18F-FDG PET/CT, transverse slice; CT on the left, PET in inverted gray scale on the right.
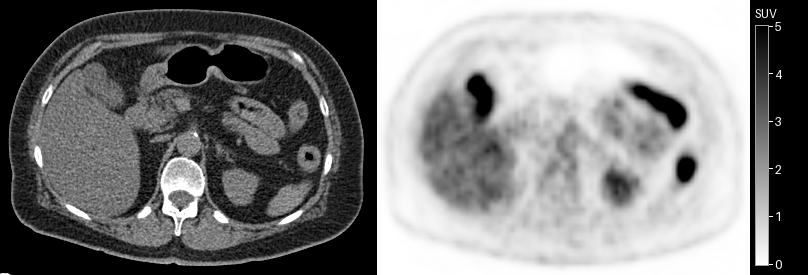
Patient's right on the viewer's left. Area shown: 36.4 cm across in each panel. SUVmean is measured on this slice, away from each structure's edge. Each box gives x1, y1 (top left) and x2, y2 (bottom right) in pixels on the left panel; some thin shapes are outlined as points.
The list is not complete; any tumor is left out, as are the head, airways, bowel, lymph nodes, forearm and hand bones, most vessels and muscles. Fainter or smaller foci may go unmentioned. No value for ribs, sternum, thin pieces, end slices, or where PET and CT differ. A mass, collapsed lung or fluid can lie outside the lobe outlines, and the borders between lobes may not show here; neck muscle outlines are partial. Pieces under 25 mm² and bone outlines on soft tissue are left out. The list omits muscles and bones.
Abdominal level.
| Structure | Location | Uptake |
|---|---|---|
| left adrenal gland | x1=215 y1=141 x2=231 y2=160 | - |
| gallbladder | x1=83 y1=63 x2=122 y2=106 | overlapped by the focus |
| left kidney | x1=221 y1=169 x2=259 y2=205 | SUVmean 3.5 |
| liver | x1=41 y1=71 x2=139 y2=214 and x1=158 y1=44 x2=185 y2=53 | SUVmean 2.7 |
| pancreas | x1=143 y1=89 x2=188 y2=131 | SUVmean 1.0 |
| spleen | x1=267 y1=181 x2=310 y2=216 | - |
| stomach | x1=141 y1=43 x2=269 y2=88 | SUVmean 0.1; in or next to it: peak above SUV 5, the top of the scale |
| aorta | x1=177 y1=131 x2=200 y2=156 | SUVmean 2.3 |
| inferior vena cava | x1=152 y1=135 x2=168 y2=142 | - |
| portal and splenic vein | x1=177 y1=98 x2=189 y2=111 | - |
On PET there is increased uptake at x1=232 y1=177 x2=248 y2=193, in or next to the left kidney (peak SUV 4.4 in this picture).
A focus of increased uptake lies at the edge of the gallbladder, at x1=90 y1=75 x2=115 y2=121; peak above SUV 5, the top of the scale.
There is also increased uptake at x1=260 y1=90 x2=308 y2=127 (peak above SUV 5, the top of the scale), outside the named organs. Uptake is also increased at x1=300 y1=157 x2=317 y2=181 (peak above SUV 5, the top of the scale).